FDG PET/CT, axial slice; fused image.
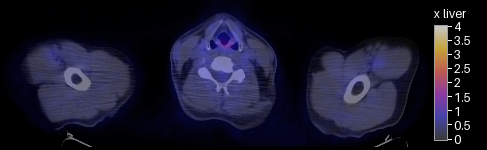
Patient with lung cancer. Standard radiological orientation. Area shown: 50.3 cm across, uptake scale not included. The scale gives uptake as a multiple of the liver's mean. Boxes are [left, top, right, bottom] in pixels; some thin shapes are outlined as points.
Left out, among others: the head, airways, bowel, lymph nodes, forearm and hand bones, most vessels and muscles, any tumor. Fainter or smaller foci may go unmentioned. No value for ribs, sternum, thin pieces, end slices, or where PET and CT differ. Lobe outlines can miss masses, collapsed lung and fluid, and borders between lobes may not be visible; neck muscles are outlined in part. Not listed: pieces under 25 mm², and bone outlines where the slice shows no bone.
Level of the middle cervical spine.
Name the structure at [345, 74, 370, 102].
Left humerus, about 0.2 x liver.
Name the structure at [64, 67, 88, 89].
Right humerus, about 0.3 x liver.
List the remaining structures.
Cervical vertebrae (parts of two levels): [212, 57, 231, 71] and [227, 67, 231, 71] and [199, 69, 226, 93] and [229, 70, 244, 81]